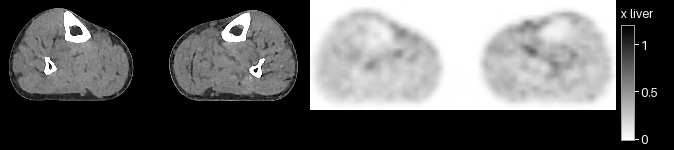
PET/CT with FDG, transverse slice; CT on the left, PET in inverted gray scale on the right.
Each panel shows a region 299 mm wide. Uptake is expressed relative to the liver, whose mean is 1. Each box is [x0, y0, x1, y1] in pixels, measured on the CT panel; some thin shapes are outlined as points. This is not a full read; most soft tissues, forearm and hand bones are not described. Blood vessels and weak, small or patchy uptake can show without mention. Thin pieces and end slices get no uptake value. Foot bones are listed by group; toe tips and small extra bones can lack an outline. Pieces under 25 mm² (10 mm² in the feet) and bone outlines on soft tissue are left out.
The slice passes through the lower legs.
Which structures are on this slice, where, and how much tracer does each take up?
[{"structure": "left fibula", "location": "[250, 58, 263, 77]"}, {"structure": "right fibula", "location": "[45, 56, 56, 74]"}, {"structure": "left tibia", "location": "[221, 12, 251, 41]", "uptake": "about 0.2 x liver"}, {"structure": "right tibia", "location": "[63, 10, 90, 43]", "uptake": "about 0.2 x liver"}]